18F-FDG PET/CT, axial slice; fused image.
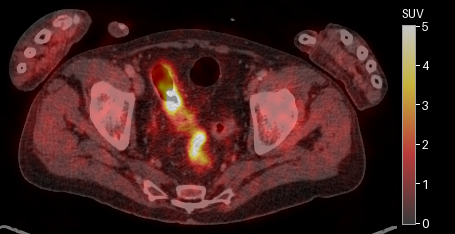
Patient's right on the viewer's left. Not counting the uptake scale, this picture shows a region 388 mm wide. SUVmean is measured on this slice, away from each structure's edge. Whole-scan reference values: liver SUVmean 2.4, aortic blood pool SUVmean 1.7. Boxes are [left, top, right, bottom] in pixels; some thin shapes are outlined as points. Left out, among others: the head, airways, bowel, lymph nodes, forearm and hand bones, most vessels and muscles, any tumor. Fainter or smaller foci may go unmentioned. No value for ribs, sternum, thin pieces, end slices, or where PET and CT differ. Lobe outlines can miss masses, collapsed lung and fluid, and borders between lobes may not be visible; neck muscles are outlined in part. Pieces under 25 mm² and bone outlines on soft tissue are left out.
Pelvis.
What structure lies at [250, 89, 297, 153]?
Left ilium and acetabulum, SUVmean about 1.1.
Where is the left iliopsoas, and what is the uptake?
At [261, 68, 314, 88]; SUVmean about 0.8.
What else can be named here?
Right gluteus minimus: outline 67,91 73,94 84,118 97,129 103,141 85,135 67,118 64,110 64,94; SUVmean about 0.9
Right ilium and acetabulum: [90, 82, 134, 148]; SUVmean about 1.1
Right gluteus maximus: outline 39,148 106,166 137,185 147,202 135,201 98,182 51,172 42,161; SUVmean about 0.7
Right external iliac or femoral artery: [125, 65, 134, 76]
Left gluteus minimus: outline 318,97 327,100 320,121 295,144 281,147; SUVmean about 1.2
Left gluteus medius: [278, 105, 346, 161]; SUVmean about 0.9
Left external iliac or femoral vein: [248, 76, 258, 90]
Right external iliac or femoral vein: [133, 74, 143, 93]
Left external iliac or femoral artery: [258, 69, 267, 78]
Sacrum: [171, 185, 232, 212] and [144, 180, 166, 199]; SUVmean about 0.9
Left gluteus maximus: outline 325,159 338,159 331,175 284,182 243,204 233,204 238,191 270,168; SUVmean about 0.7
Right iliopsoas: [74, 59, 129, 90]; SUVmean about 0.8
Right gluteus medius: [36, 96, 83, 155]; SUVmean about 1.0
There is also increased uptake at [191, 133, 204, 156] (peak over SUV 5, where the scale ends), outside the named organs. Uptake is also increased at [166, 87, 180, 111] (peak over SUV 5, where the scale ends).